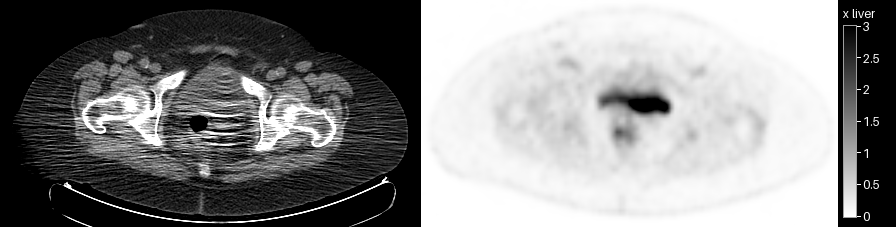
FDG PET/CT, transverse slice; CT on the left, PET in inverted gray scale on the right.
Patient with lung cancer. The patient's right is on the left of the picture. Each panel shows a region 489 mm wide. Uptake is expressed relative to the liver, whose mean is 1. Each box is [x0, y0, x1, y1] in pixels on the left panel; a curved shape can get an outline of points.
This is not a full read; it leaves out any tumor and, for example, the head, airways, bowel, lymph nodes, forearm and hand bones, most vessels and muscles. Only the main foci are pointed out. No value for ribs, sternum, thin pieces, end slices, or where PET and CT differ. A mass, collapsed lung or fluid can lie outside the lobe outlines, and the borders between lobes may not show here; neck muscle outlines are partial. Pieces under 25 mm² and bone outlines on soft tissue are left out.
Pelvic level.
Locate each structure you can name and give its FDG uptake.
| Structure | Location | Uptake |
|---|---|---|
| urinary bladder | [180, 65, 245, 103] | peak over 3 x liver, where the scale ends |
| left femoral artery | [276, 67, 285, 76] | - |
| right femoral artery | [140, 59, 148, 68] | - |
| left femoral vein | [266, 70, 276, 79] | - |
| right femoral vein | [149, 63, 160, 72] | - |
| left gluteus maximus | [225, 151, 325, 182] | mean uptake 0.3 times the liver's |
| right gluteus maximus | [82, 135, 186, 179] | mean uptake 0.3 times the liver's |
| left iliopsoas | [283, 77, 311, 102] | mean uptake 0.3 times the liver's |
| right iliopsoas | [118, 66, 140, 82] | mean uptake 0.4 times the liver's |
| left acetabulum, superior pubic ramus and ischium | outline 244,78 259,84 265,95 270,97 265,108 266,116 275,118 288,128 288,133 280,137 268,150 254,149 261,136 260,101 246,91 | mean uptake 0.6 times the liver's |
| right acetabulum, superior pubic ramus and ischium | outline 178,73 182,73 179,83 167,89 161,97 156,125 160,144 147,143 128,123 154,108 155,95 150,87 | mean uptake 0.6 times the liver's |
| coccyx or lowest sacrum | [200, 167, 207, 174] | - |
| left femur | [271, 95, 335, 146] | mean uptake 0.4 times the liver's |
| right femur | [83, 85, 150, 132] | mean uptake 0.5 times the liver's |
Increased uptake in or close to the urinary bladder lies at [182, 94, 248, 113]; peak over 3 x liver, where the scale ends.